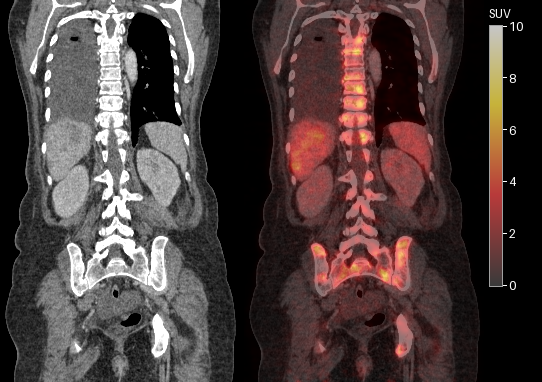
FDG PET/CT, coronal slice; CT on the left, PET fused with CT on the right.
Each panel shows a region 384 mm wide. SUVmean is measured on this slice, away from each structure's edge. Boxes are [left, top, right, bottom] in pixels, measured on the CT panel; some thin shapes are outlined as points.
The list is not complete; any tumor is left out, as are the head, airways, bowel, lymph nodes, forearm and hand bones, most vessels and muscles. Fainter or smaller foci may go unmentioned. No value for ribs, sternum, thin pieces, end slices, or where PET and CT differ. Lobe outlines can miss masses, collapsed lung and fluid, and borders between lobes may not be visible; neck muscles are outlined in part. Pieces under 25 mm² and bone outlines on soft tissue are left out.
The plane lies in the back part of the trunk.
| Structure | Location | Uptake |
|---|---|---|
| left kidney | [136, 148, 179, 205] | SUVmean 1.9, below the liver |
| right kidney | [52, 165, 88, 215] | SUVmean 1.8, below the liver |
| liver | [47, 121, 90, 180] | SUVmean 3.1 |
| left lower lobe | [127, 37, 180, 145] | SUVmean 0.5, well below the liver |
| left upper lobe | [129, 13, 173, 72] | SUVmean 0.4, well below the liver |
| spleen | [144, 122, 185, 170] | SUVmean 2.7, similar to the liver |
| aorta | [124, 49, 137, 82] | SUVmean 1.2, well below the liver |
| left deep back muscles | [131, 221, 150, 233] and [115, 0, 129, 9] | - |
| right deep back muscles | [76, 198, 105, 247] and [91, 0, 109, 11] | SUVmean 0.8 |
| left gluteus maximus | [174, 269, 206, 328] and [176, 346, 206, 381] | SUVmean 0.5 |
| right gluteus maximus | [39, 269, 95, 381] | SUVmean 0.6 |
| left gluteus medius | [165, 243, 182, 295] | SUVmean 0.5 |
| right gluteus medius | [58, 249, 69, 282] | SUVmean 0.7 |
| left ilium | [147, 236, 168, 290] | SUVmean 3.6 |
| left hip bone | [151, 313, 168, 357] | SUVmean 2.1 |
| right ilium | [66, 243, 87, 295] | SUVmean 2.4 |
| right ischium | [72, 340, 80, 353] | - |
| sacrum | [85, 245, 148, 287] | SUVmean 3.4 |
| left scapula | outline 174,0 180,0 179,12 193,54 193,66 186,82 188,49 182,23 174,9 162,6 162,4 171,3 | SUVmean 1.2 |
| right scapula | outline 52,0 55,0 58,4 68,4 69,5 72,3 77,3 78,4 72,7 70,6 66,6 65,5 63,5 62,6 61,5 60,6 55,7 54,8 53,11 51,13 51,15 50,17 48,19 47,26 45,29 45,32 43,36 43,41 42,42 42,44 40,46 40,47 37,49 37,55 36,56 36,66 34,69 34,72 32,73 30,72 30,66 32,63 32,61 33,59 35,57 35,54 37,52 37,49 38,48 38,46 40,44 42,40 42,38 43,37 43,33 44,32 44,28 46,25 46,21 48,19 49,14 51,12 51,10 52,9 | - |
| vertebrae (parts of 15 levels) | [105, 4, 117, 12] and [93, 10, 107, 19] and [113, 14, 123, 19] and [100, 22, 120, 39] and [99, 40, 118, 51] and [100, 53, 118, 65] and [100, 67, 120, 79] and [99, 81, 121, 93] and [99, 96, 121, 109] and [97, 112, 122, 126] and [97, 129, 126, 145] and [118, 148, 124, 161] and [102, 149, 107, 160] and [98, 170, 111, 195] and [121, 170, 128, 180] and [105, 188, 140, 216] and [102, 189, 106, 199] and [126, 209, 131, 219] and [102, 211, 104, 218] and [102, 217, 130, 235] and [130, 229, 132, 235] and [98, 230, 100, 234] and [97, 235, 130, 247] | SUVmean 3.0 outside the foci |
| right ribs | outline 82,11 91,11 92,17 73,17 58,25 61,19 and [94, 23, 100, 33] and [49, 34, 56, 44] and [97, 36, 100, 44] and [47, 54, 51, 61] and [45, 69, 50, 80] and [45, 86, 48, 96] and [46, 108, 48, 120] and [42, 143, 45, 152] and [48, 176, 50, 183] | - |
| left ribs | [146, 6, 156, 11] and [126, 13, 132, 18] and [161, 19, 168, 26] and [120, 24, 124, 33] and [169, 35, 174, 44] and [171, 50, 175, 58] and [174, 65, 177, 74] and [174, 83, 177, 92] and [175, 103, 179, 113] and [183, 133, 187, 143] and [186, 172, 188, 178] | - |
A focus of increased uptake lies in the spine, at [103, 84, 118, 93]; peak SUV 6.8 in this picture. A focus of increased uptake lies in the spine, at [116, 133, 121, 141]; peak SUV 6.4 in this picture. Focal uptake in the spine, at [109, 99, 118, 107]: peak SUV 6.2 in this picture. Focal uptake in the spine, at [99, 115, 103, 119]: peak SUV 5.5 in this picture. A focus of increased uptake lies in the spine, at [115, 116, 118, 120]; peak SUV 5.2 in this picture.